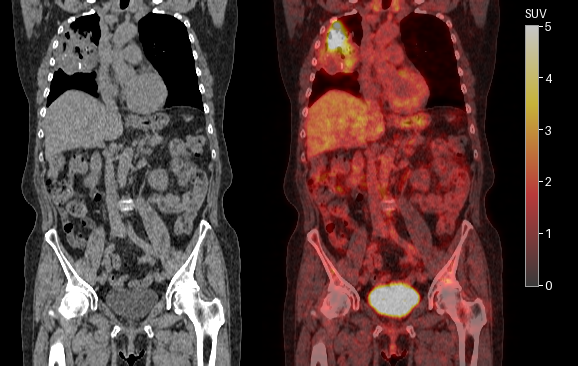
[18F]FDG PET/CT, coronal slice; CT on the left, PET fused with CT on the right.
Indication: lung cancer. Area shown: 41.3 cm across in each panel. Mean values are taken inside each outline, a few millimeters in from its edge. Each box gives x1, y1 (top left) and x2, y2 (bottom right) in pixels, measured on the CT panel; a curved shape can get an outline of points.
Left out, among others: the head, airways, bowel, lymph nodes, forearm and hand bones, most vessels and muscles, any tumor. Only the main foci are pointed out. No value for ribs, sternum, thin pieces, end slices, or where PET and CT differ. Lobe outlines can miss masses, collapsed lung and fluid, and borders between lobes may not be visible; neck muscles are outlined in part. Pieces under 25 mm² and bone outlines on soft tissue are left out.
The plane lies in the middle of the trunk.
| Structure | Location | Uptake |
|---|---|---|
| left adrenal gland | x1=139 y1=141 x2=151 y2=155 | - |
| urinary bladder | x1=106 y1=287 x2=157 y2=316 | peak above SUV 5, the top of the scale |
| left kidney | x1=148 y1=169 x2=167 y2=189 | - |
| right kidney | x1=84 y1=175 x2=94 y2=187 | - |
| liver | x1=43 y1=90 x2=122 y2=159 | SUVmean 2.3 |
| left lower lobe | x1=165 y1=86 x2=203 y2=110 | SUVmean 0.2 |
| right lower lobe | x1=46 y1=69 x2=96 y2=106 | SUVmean 0.6 |
| left upper lobe | x1=139 y1=13 x2=196 y2=100 | SUVmean 0.4 |
| right upper lobe | x1=78 y1=15 x2=99 y2=42 | SUVmean 0.6 |
| pancreas | x1=146 y1=133 x2=161 y2=145 | SUVmean 1.4 |
| stomach | x1=130 y1=113 x2=169 y2=129 | SUVmean 2.3 |
| left thyroid lobe | x1=127 y1=0 x2=136 y2=10 | SUVmean 2.3 |
| right thyroid lobe | x1=111 y1=0 x2=119 y2=12 | - |
| myocardium | outline 144,69 155,71 167,88 167,97 163,104 153,112 135,112 128,108 125,100 129,99 129,102 137,107 151,107 160,100 162,90 158,81 152,76 138,76 139,71 | SUVmean 1.7 |
| left atrium | x1=125 y1=88 x2=127 y2=93 | - |
| right atrium | x1=95 y1=68 x2=120 y2=98 | SUVmean 1.3 |
| left ventricle | x1=125 y1=75 x2=161 y2=106 | SUVmean 1.7 |
| aorta | x1=111 y1=24 x2=136 y2=82 and x1=117 y1=146 x2=132 y2=189 | SUVmean 1.6 |
| left iliac artery | outline 127,223 130,223 139,238 145,240 151,246 155,254 146,251 131,239 127,232 | SUVmean 1.4 |
| left external iliac artery | x1=160 y1=270 x2=165 y2=279 | - |
| right iliac artery | x1=104 y1=242 x2=114 y2=254 | - |
| right external iliac artery | x1=97 y1=276 x2=100 y2=281 | - |
| left common iliac vein | x1=118 y1=223 x2=126 y2=235 | - |
| left external iliac vein | x1=155 y1=272 x2=162 y2=282 | - |
| right common iliac vein | x1=111 y1=223 x2=118 y2=235 | - |
| right iliac vein | x1=99 y1=276 x2=105 y2=284 | - |
| inferior vena cava | x1=105 y1=145 x2=120 y2=222 and x1=101 y1=96 x2=117 y2=113 | SUVmean 1.5 |
| pulmonary artery | x1=122 y1=45 x2=141 y2=63 | SUVmean 1.5 |
| left gluteus medius | x1=205 y1=231 x2=222 y2=294 | SUVmean 0.8 |
| right gluteus medius | x1=34 y1=244 x2=50 y2=305 | SUVmean 0.7 |
| left gluteus minimus | x1=194 y1=252 x2=210 y2=296 | SUVmean 0.8 |
| right gluteus minimus | x1=50 y1=250 x2=63 y2=294 | SUVmean 0.6 |
| left iliopsoas | outline 142,203 150,206 164,225 172,252 183,250 190,241 191,236 196,231 197,233 192,251 173,275 168,275 148,239 144,228 144,220 142,219 | SUVmean 0.8 |
| right iliopsoas | x1=62 y1=229 x2=103 y2=282 and x1=65 y1=323 x2=74 y2=337 | SUVmean 0.9 |
| left ilium and acetabulum | outline 202,220 206,221 210,228 206,229 206,234 198,248 192,270 192,279 196,283 198,290 184,288 174,296 172,294 170,307 166,309 166,291 174,274 177,273 177,270 186,262 186,259 193,251 | SUVmean 1.6 |
| left inferior pubic (ischiopubic) ramus | x1=144 y1=325 x2=152 y2=337 | - |
| right ilium and acetabulum | outline 50,229 55,231 57,243 64,258 78,277 93,289 97,298 97,305 94,311 90,309 90,302 88,301 87,303 83,296 69,294 65,290 68,280 64,273 64,268 45,237 | SUVmean 1.4 |
| right inferior pubic (ischiopubic) ramus | x1=111 y1=325 x2=119 y2=337 | - |
| left clavicle | x1=153 y1=0 x2=161 y2=3 | - |
| right clavicle | x1=87 y1=0 x2=94 y2=3 | - |
| left femur | x1=174 y1=287 x2=223 y2=365 | SUVmean 0.9 |
| right femur | x1=58 y1=293 x2=87 y2=320 and x1=48 y1=340 x2=64 y2=365 and x1=49 y1=312 x2=52 y2=314 | SUVmean 0.8 |
| vertebra | x1=127 y1=199 x2=130 y2=202 | - |
| right ribs | x1=83 y1=9 x2=94 y2=14 and x1=68 y1=17 x2=74 y2=22 and x1=58 y1=26 x2=61 y2=33 and x1=53 y1=41 x2=57 y2=48 and x1=50 y1=58 x2=53 y2=65 and x1=48 y1=73 x2=51 y2=82 and x1=43 y1=88 x2=49 y2=97 and x1=41 y1=109 x2=45 y2=115 and x1=38 y1=130 x2=42 y2=136 and x1=39 y1=152 x2=42 y2=160 | - |
| left ribs | x1=152 y1=9 x2=163 y2=12 and x1=174 y1=13 x2=180 y2=18 and x1=184 y1=21 x2=189 y2=27 and x1=189 y1=34 x2=192 y2=42 and x1=193 y1=51 x2=196 y2=59 and x1=195 y1=68 x2=200 y2=76 and x1=199 y1=84 x2=204 y2=93 and x1=204 y1=105 x2=207 y2=113 and x1=208 y1=124 x2=211 y2=132 and x1=211 y1=150 x2=214 y2=157 | - |
Focal uptake in the chest, right of the midline, next to the right upper lobe, at x1=64 y1=21 x2=86 y2=53: peak above SUV 5, the top of the scale. A focus of increased uptake lies in the chest, right of the midline, at x1=85 y1=60 x2=88 y2=65; peak SUV 3.5 in this picture.